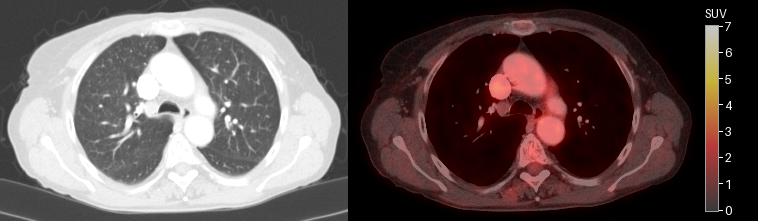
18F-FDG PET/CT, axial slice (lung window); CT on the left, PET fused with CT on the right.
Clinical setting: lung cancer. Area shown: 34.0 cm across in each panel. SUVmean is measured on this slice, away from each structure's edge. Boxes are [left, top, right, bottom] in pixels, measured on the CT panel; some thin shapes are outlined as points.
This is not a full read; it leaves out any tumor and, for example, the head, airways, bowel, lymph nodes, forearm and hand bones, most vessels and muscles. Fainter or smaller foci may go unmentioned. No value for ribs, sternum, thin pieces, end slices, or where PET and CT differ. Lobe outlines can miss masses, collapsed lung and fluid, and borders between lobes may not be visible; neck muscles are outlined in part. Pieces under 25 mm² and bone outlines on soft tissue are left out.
The slice passes through the chest.
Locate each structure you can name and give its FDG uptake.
| Structure | Location | Uptake |
|---|---|---|
| left lower lobe | [197, 145, 258, 175] | SUVmean 0.6 |
| right lower lobe | outline 170,122 172,130 161,151 160,161 144,180 124,184 105,175 143,158 162,138 | - |
| left upper lobe | [173, 31, 280, 161] | SUVmean 0.5 |
| right upper lobe | [74, 34, 170, 173] | SUVmean 0.6 |
| aorta | [151, 53, 193, 97] and [185, 116, 212, 144] | SUVmean 2.2 |
| pulmonary artery | [196, 90, 212, 112] | - |
| left deep back muscles | [190, 178, 215, 197] | SUVmean 0.9 |
| right deep back muscles | [151, 182, 180, 200] | SUVmean 1.1 |
| left scapula | [256, 136, 310, 190] | - |
| right scapula | outline 45,136 51,140 63,164 79,178 89,182 94,188 93,190 61,166 56,155 42,143 41,139 | - |
| sternum | [158, 21, 183, 35] | - |
| vertebra | [167, 134, 195, 166] and [168, 170, 196, 190] | SUVmean 2.1 |
| right ribs | [73, 56, 93, 92] and [67, 111, 75, 141] and [80, 156, 101, 181] and [134, 179, 156, 192] | - |
| left ribs | [264, 59, 281, 90] and [281, 108, 286, 132] and [265, 144, 278, 164] and [209, 172, 244, 184] | - |